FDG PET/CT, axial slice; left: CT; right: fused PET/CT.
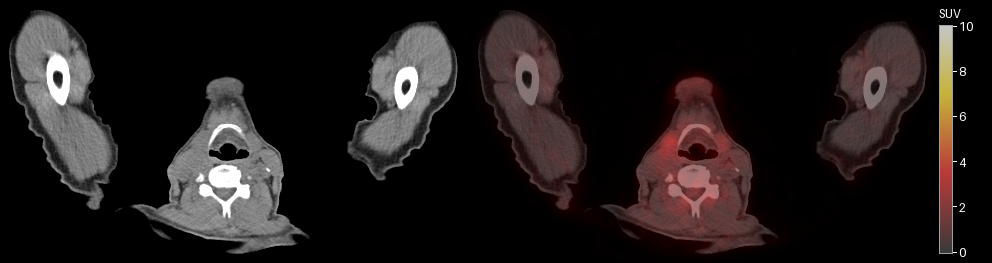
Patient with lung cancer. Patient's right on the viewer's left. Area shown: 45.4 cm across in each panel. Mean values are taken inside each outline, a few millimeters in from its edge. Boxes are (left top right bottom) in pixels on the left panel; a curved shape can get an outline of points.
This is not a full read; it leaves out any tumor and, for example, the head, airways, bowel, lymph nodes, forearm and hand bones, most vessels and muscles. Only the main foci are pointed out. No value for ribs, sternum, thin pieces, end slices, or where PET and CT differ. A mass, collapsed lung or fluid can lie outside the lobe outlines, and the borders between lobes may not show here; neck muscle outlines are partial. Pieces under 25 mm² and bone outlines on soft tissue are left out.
Level of the middle cervical spine.
Left humerus, (395 65 417 109), SUVmean about 0.4. Right humerus, (47 53 69 105), SUVmean about 0.4. The cervical vertebrae (parts of two levels) are at (211 165 236 183) and outline 237,171 237,183 248,185 248,196 235,196 228,205 230,216 227,212 223,215 223,205 214,196 202,195 200,185 210,187 218,199 228,200 237,192 237,187 215,186 209,174 220,184 225,184 234,178 and (197 174 202 181).
There is a focus of increased uptake in the middle of the neck, right of the midline, in front of the spine (peak SUV 3.5 in this picture), at (194 136 207 151).